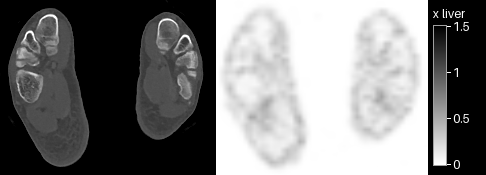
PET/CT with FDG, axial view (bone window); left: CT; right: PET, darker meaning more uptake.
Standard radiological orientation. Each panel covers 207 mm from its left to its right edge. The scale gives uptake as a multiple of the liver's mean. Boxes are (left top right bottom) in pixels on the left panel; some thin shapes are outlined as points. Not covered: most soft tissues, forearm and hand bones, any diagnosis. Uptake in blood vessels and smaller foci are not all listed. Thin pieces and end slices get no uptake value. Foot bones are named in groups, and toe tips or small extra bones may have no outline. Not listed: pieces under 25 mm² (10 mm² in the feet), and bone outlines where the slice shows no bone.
Ankle or foot level.
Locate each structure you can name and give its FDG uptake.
Structures:
- Left metatarsal bones: (156 17 198 82) and (186 85 193 101); mean uptake 0.1 times the liver's
- Right metatarsal bones: (16 13 58 58); mean uptake 0.1 times the liver's
- Left tarsal bones: (176 72 193 98)
- Right tarsal bones: (16 57 43 101) and (47 49 56 55); mean uptake 0.1 times the liver's